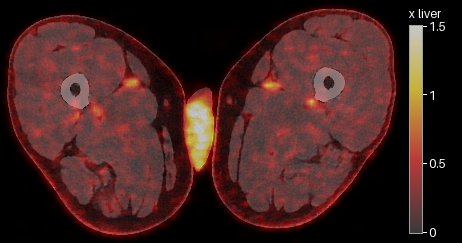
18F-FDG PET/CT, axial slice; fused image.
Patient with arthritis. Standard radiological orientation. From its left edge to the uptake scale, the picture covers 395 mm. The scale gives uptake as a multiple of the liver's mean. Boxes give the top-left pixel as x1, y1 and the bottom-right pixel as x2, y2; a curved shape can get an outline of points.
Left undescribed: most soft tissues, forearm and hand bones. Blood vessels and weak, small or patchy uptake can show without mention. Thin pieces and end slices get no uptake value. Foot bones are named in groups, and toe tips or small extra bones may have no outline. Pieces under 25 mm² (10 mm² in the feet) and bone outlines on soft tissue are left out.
Thigh level.
| Structure | Location | Uptake |
|---|---|---|
| left femur | x1=314 y1=66 x2=345 y2=100 | about 0.1 x liver |
| right femur | x1=60 y1=72 x2=88 y2=108 | about 0.1 x liver |
An area of increased uptake lies between the thighs, covering x1=186 y1=99 x2=214 y2=168; peak above the display maximum of 1.5 x liver.